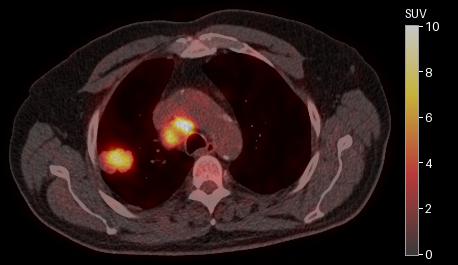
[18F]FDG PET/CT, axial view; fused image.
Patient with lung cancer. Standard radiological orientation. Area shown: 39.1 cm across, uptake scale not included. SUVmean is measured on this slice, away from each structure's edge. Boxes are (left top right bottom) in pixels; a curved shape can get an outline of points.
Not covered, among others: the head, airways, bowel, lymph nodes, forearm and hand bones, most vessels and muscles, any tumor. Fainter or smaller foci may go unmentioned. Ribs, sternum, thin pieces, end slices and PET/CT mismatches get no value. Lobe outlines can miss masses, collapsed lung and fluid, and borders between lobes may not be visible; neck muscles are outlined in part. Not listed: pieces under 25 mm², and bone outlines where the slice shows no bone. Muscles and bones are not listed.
Chest.
| Structure | Location | Uptake |
|---|---|---|
| left lower lobe | (232 172 296 192) | - |
| left upper lobe | (204 55 310 175) | SUVmean 0.5 |
| right upper lobe | (98 59 193 207) | SUVmean 0.7 |
| aorta | (170 90 242 158) | SUVmean 1.5 |
There is a focus of increased uptake in the chest, right of the midline, next to the aorta and the right upper lobe (peak above SUV 10, the top of the scale), at (162 116 196 147). A focus of increased uptake lies in the right lung field, in or next to the right upper lobe, at (101 143 134 172); peak SUV 8.8 in this picture.